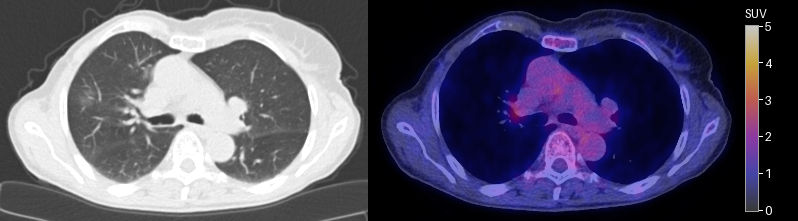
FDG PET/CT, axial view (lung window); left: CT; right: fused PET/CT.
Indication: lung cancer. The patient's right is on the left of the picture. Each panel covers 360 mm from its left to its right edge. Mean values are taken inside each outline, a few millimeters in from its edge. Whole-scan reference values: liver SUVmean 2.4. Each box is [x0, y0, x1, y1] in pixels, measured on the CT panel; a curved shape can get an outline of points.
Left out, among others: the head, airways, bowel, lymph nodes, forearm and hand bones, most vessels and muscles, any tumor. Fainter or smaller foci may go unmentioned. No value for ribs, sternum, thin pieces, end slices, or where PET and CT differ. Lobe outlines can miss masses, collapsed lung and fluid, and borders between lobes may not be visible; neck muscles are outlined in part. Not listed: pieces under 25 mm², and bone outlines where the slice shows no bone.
Chest.
[{"structure": "left lower lobe", "location": "[216, 132, 307, 183]", "uptake": "SUVmean about 0.5, well below the liver"}, {"structure": "right lower lobe", "location": "[85, 126, 181, 183]", "uptake": "SUVmean about 0.6, well below the liver"}, {"structure": "left upper lobe", "location": "[190, 40, 310, 135]", "uptake": "SUVmean about 0.4, well below the liver"}, {"structure": "right upper lobe", "location": "[67, 30, 178, 157]", "uptake": "SUVmean about 0.5, well below the liver"}, {"structure": "aorta", "location": "[154, 56, 193, 94] and [207, 132, 233, 160]", "uptake": "SUVmean about 1.8, below the liver"}, {"structure": "pulmonary artery", "location": "[181, 81, 235, 129]", "uptake": "SUVmean about 1.6, below the liver"}, {"structure": "left deep back muscles", "location": "[191, 180, 223, 199]", "uptake": "SUVmean about 1.1"}, {"structure": "right deep back muscles", "location": "[150, 180, 181, 199]", "uptake": "SUVmean about 1.0"}, {"structure": "left scapula", "location": "outline 344,119 346,122 343,130 330,140 314,162 296,175 302,165 308,163 324,148 334,125"}, {"structure": "right scapula", "location": "outline 27,122 32,122 41,129 55,155 78,173 82,179 81,182 53,156 47,142 41,136 26,129"}, {"structure": "sternum", "location": "[170, 35, 205, 51]"}, {"structure": "vertebrae (parts of two levels)", "location": "[156, 132, 220, 183] and [182, 187, 187, 199]", "uptake": "SUVmean about 1.8"}, {"structure": "right ribs", "location": "[99, 21, 127, 43] and [61, 92, 67, 134] and [76, 157, 93, 179] and [110, 184, 135, 196]"}, {"structure": "left ribs", "location": "[248, 31, 284, 60] and [308, 87, 317, 114] and [302, 132, 314, 160] and [219, 173, 226, 181] and [247, 177, 284, 192]"}]